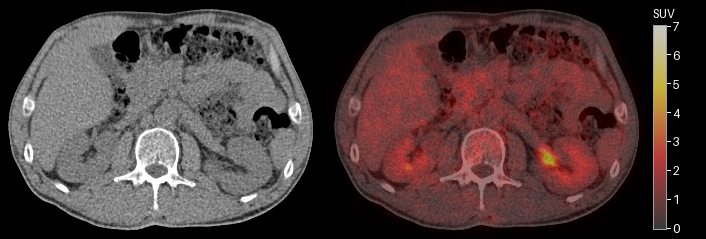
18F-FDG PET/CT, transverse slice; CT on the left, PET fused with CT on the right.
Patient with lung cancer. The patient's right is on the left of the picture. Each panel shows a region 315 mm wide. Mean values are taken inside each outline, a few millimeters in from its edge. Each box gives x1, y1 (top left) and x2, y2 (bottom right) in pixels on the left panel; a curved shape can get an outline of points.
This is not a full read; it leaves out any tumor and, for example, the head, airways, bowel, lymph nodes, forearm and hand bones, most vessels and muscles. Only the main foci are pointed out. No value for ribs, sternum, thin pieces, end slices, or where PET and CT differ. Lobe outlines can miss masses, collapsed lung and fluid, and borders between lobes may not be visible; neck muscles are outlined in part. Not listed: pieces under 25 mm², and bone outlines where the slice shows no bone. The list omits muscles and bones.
Abdomen.
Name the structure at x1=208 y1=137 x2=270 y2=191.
Left kidney, SUVmean about 1.9.
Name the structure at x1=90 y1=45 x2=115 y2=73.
Gallbladder, SUVmean about 1.0.
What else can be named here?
Aorta: x1=154 y1=103 x2=176 y2=124; SUVmean about 1.1
Liver: x1=31 y1=23 x2=124 y2=170; SUVmean about 1.4
Pancreas: x1=130 y1=62 x2=181 y2=97; SUVmean about 1.6
Inferior vena cava: x1=128 y1=97 x2=150 y2=114; SUVmean about 1.8
Spleen: x1=271 y1=129 x2=293 y2=167; SUVmean about 1.2
Right kidney: x1=57 y1=132 x2=110 y2=181; SUVmean about 1.9
On PET there is increased uptake at x1=217 y1=152 x2=228 y2=163, in or next to the left kidney (peak SUV 5.7 in this picture).